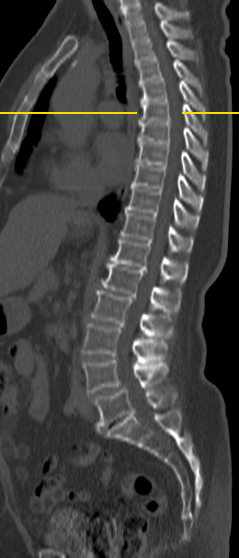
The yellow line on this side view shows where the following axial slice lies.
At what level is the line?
The line runs through the body of T6.
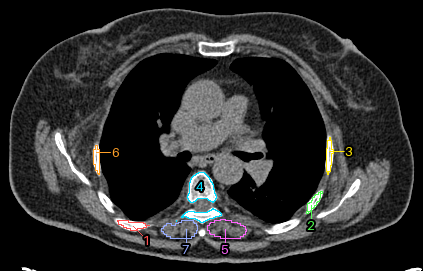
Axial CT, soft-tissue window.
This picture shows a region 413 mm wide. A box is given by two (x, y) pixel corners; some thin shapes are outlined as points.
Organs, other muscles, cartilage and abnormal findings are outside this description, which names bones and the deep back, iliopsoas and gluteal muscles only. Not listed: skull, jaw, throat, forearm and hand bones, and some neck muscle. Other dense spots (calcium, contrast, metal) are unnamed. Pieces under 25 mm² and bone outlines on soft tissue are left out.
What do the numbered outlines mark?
1: right 6th rib
2: left 5th rib
3: left 4th rib
4: T6 vertebra
5: left deep back muscles
6: right 4th rib
7: right deep back muscles
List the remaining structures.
Left 6th rib: (264, 220)-(299, 233)
Right 5th rib: (100, 194)-(112, 211)
Sternum: (198, 41)-(234, 55)
Left scapula: (319, 180)-(359, 216)
Right scapula: (55, 133)-(87, 182)